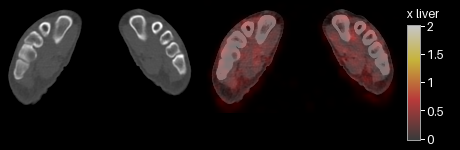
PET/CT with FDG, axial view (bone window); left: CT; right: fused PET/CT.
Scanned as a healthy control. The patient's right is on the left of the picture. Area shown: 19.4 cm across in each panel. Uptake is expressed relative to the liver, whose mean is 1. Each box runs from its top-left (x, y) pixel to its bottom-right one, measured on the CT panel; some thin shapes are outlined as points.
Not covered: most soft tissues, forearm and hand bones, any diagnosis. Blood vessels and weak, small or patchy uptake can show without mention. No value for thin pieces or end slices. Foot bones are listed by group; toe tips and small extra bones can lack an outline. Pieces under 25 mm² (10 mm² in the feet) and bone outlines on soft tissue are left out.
Ankle or foot level.
| Structure | Location | Uptake |
|---|---|---|
| left metatarsals | outline (136, 14) (143, 16) (149, 24) (159, 21) (171, 32) (184, 58) (183, 74) (174, 67) (156, 35) (149, 30) (145, 41) (138, 38) (129, 24) (129, 18) | about 0.2 x liver |
| right metatarsals | outline (61, 15) (72, 19) (61, 41) (55, 44) (47, 36) (28, 69) (22, 77) (16, 78) (14, 69) (24, 39) (42, 22) (53, 21) | about 0.2 x liver |